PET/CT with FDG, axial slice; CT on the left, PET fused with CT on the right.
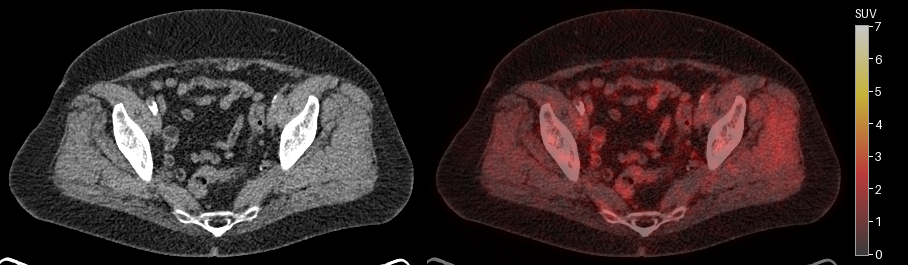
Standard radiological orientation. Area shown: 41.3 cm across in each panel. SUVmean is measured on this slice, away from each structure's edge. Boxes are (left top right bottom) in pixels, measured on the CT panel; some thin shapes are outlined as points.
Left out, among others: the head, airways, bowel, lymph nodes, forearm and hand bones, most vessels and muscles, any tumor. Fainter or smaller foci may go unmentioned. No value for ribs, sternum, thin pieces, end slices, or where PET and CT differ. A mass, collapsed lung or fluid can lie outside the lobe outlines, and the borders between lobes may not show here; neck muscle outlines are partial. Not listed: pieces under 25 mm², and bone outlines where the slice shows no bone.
The slice passes through the pelvis.
Left external iliac artery: (271 91 283 105). Right external iliac artery: (147 97 157 113). Left external iliac vein: (267 105 275 127). The right external iliac vein is at (153 114 161 133). The left gluteus maximus is at outline 367,175 370,177 369,187 358,196 304,208 269,224 258,221 262,209 276,200 305,189, SUVmean 0.8. Right gluteus maximus outline 59,172 84,185 158,206 169,212 178,225 175,228 162,227 126,211 82,201 62,190 57,180: SUVmean 0.7. Left gluteus medius, (295 98 370 184), SUVmean 1.6. The right gluteus medius is at (57 114 140 193), SUVmean 1.0. Left gluteus minimus (307 97 337 154): SUVmean 1.3. Right gluteus minimus, outline 93,108 100,109 104,128 126,158 127,167 113,162 94,140 90,127, SUVmean 1.0. Left iliopsoas, (274 75 327 124), SUVmean 1.1. Right iliopsoas (102 85 152 131): SUVmean 1.0. Left ilium (279 95 318 168): SUVmean 1.4. The right ilium is at (113 103 152 180), SUVmean 1.4. Sacrum, (173 206 258 236), SUVmean 0.9.